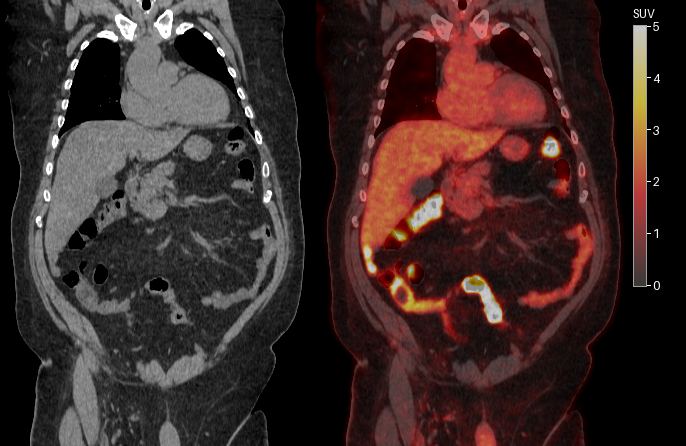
FDG PET/CT, coronal slice; CT on the left, PET fused with CT on the right.
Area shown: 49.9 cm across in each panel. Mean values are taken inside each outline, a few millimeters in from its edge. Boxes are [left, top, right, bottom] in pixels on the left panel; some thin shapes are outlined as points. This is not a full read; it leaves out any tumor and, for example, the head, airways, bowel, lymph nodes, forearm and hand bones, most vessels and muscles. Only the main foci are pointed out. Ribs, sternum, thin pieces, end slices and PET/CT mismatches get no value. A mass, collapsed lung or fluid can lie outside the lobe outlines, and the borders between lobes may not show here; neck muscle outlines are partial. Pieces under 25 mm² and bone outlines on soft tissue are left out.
The plane lies in the middle of the trunk.
| Structure | Location | Uptake |
|---|---|---|
| gallbladder | [96, 175, 116, 197] | SUVmean 0.3 |
| liver | outline 86,121 130,121 153,131 187,129 187,134 183,135 181,141 166,155 160,156 156,160 146,160 141,156 140,151 130,151 121,169 111,176 108,174 100,177 95,185 95,190 99,197 93,211 76,227 61,251 57,254 49,253 48,256 45,249 44,236 57,157 66,136 82,122 | SUVmean 2.2 outside the focus |
| right lower lobe | [59, 122, 76, 135] | - |
| right middle lobe | [65, 84, 123, 123] | SUVmean 0.5 |
| left upper lobe | [174, 28, 235, 92] | SUVmean 0.4 |
| right upper lobe | [70, 38, 118, 92] | SUVmean 0.5 |
| pancreas | [131, 161, 174, 218] | SUVmean 1.5 |
| stomach | [183, 135, 212, 160] | SUVmean 1.4 |
| left thyroid lobe | [144, 14, 150, 18] | - |
| myocardium | outline 190,73 202,73 215,80 223,89 229,101 229,113 224,120 206,127 191,127 175,121 168,113 166,107 172,103 177,103 182,113 191,119 205,121 206,119 213,119 222,113 224,105 220,94 203,79 192,79 184,87 179,97 176,97 172,92 174,82 | SUVmean 1.2 |
| right atrium | [120, 86, 159, 127] | SUVmean 1.9 |
| left ventricle | [167, 80, 223, 120] | SUVmean 1.6 |
| right ventricle | [159, 108, 174, 125] | SUVmean 1.9 |
| aorta | [127, 40, 168, 100] | SUVmean 1.9 |
| portal and splenic vein | [129, 152, 137, 158] and [158, 177, 167, 183] | - |
| main pulmonary artery | [158, 61, 176, 83] | SUVmean 1.9 |
| right iliopsoas | [87, 353, 95, 370] | - |
| left clavicle | [155, 10, 171, 37] | SUVmean 1.2 |
| right clavicle | [115, 14, 135, 39] | SUVmean 1.1 |
| right ribs | [97, 31, 116, 41] and [80, 42, 87, 50] and [71, 59, 77, 69] and [65, 80, 71, 88] and [62, 100, 67, 109] and [58, 117, 63, 127] and [52, 135, 57, 148] and [46, 163, 51, 174] and [44, 191, 48, 200] and [35, 217, 40, 226] | - |
| left ribs | [176, 23, 192, 34] and [204, 33, 211, 39] and [217, 49, 223, 57] and [228, 68, 235, 78] and [237, 89, 243, 99] and [245, 107, 251, 118] and [255, 131, 260, 142] and [263, 163, 268, 176] | - |
There is a focus of increased uptake in the lower chest or upper abdomen, left of the midline (peak above SUV 5, the top of the scale), at [227, 138, 241, 155]. There is a focus of increased uptake at the edge of the liver (peak above SUV 5, the top of the scale), at [48, 247, 54, 258].
There is increased uptake outside the named organs at [146, 278, 185, 321], [76, 278, 84, 291], [51, 262, 59, 272] and [92, 266, 96, 274] (brightest of these: peak above SUV 5, the top of the scale). Uptake is also increased at [93, 194, 125, 228] and [78, 233, 86, 239] (brightest of these: peak above SUV 5, the top of the scale).